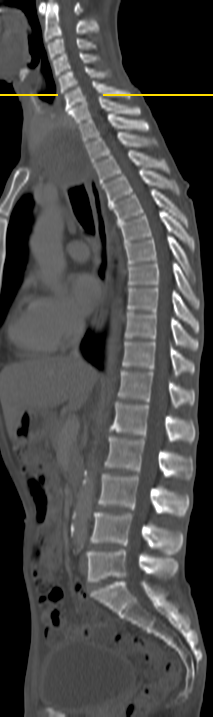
The yellow line on this side view shows where the following axial slice lies.
The line runs through the body of C6.
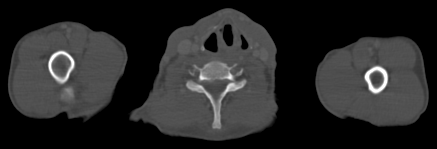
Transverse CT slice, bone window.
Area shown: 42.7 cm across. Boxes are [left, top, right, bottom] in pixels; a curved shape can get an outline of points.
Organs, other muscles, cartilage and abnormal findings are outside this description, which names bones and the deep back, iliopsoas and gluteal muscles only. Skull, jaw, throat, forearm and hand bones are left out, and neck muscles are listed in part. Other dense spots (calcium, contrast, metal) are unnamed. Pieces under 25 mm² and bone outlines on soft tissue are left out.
| Structure | Location |
|---|---|
| C6 vertebra | [190, 61, 242, 80] and outline 242,80 245,80 245,83 241,88 228,91 222,97 219,106 219,128 213,128 214,109 210,98 186,86 200,89 204,87 216,100 228,84 |
| part of C7 | [186, 81, 202, 88] |
| left humerus | [364, 65, 387, 94] |
| right humerus | [48, 50, 74, 84] |
| right scapula | [60, 88, 73, 102] |
| left deep back muscles (part) | [223, 100, 245, 122] |
| right deep back muscles (part) | [180, 97, 207, 120] |